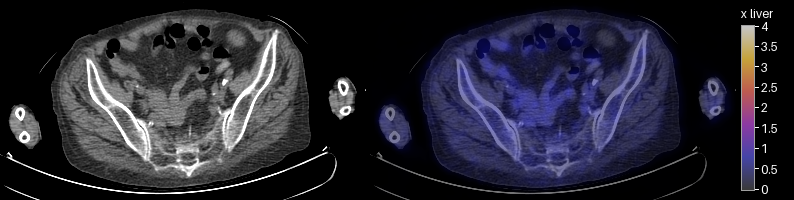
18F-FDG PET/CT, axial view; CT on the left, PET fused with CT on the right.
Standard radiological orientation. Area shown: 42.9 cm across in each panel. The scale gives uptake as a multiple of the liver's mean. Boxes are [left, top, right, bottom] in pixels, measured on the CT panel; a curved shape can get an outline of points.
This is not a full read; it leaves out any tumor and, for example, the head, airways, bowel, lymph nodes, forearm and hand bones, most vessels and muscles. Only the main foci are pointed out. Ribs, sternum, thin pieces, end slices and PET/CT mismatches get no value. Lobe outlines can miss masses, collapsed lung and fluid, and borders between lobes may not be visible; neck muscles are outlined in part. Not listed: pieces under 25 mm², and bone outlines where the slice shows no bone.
The slice passes through the pelvis.
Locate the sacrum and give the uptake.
Outline 224,112 228,113 224,123 227,148 221,154 220,160 205,162 188,176 173,166 155,169 148,160 146,134 141,121 150,123 150,133 164,141 161,145 166,153 174,154 179,144 195,143 198,151 203,153 212,145 206,139 207,134; mean uptake 0.4 times the liver's.
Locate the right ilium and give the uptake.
Outline 87,58 93,64 106,92 138,120 146,140 144,157 128,145 111,116 92,98 88,88; mean uptake 0.5 times the liver's.
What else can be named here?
Right gluteus minimus: outline 78,62 83,67 88,93 107,118 91,109 79,95 73,81 74,68; mean uptake 0.4 times the liver's
Left gluteus maximus: outline 288,110 290,121 282,136 246,158 228,164 228,160 249,139; mean uptake 0.3 times the liver's
Left iliopsoas: outline 265,41 267,44 256,76 242,91 234,92 230,88 226,72 231,71 235,77 248,69; mean uptake 0.3 times the liver's
Left deep back muscles: [200, 166, 212, 172]
Right iliac artery: [133, 81, 137, 86]
Left iliac artery: [222, 79, 227, 86]
Right iliopsoas: [97, 66, 133, 104]; mean uptake 0.4 times the liver's
Right gluteus maximus: outline 74,128 143,161 155,174 146,175 112,167 94,158 79,146; mean uptake 0.3 times the liver's
Left ilium: outline 275,31 277,34 272,76 255,99 241,137 229,150 226,138 229,111 258,75; mean uptake 0.5 times the liver's
Right iliac vein: [137, 86, 145, 94]
Right gluteus medius: outline 68,69 73,72 70,86 77,101 87,111 112,126 118,133 118,139 83,128 70,118 61,100 60,86 61,77; mean uptake 0.3 times the liver's
Left gluteus medius: outline 290,50 296,53 299,61 292,93 277,113 262,124 252,127 256,111 286,78; mean uptake 0.3 times the liver's
Left iliac vein: [215, 87, 225, 101]
Right deep back muscles: [164, 168, 183, 176]
Left gluteus minimus: outline 280,40 289,47 284,73 280,82 258,101 274,73 276,45; mean uptake 0.3 times the liver's